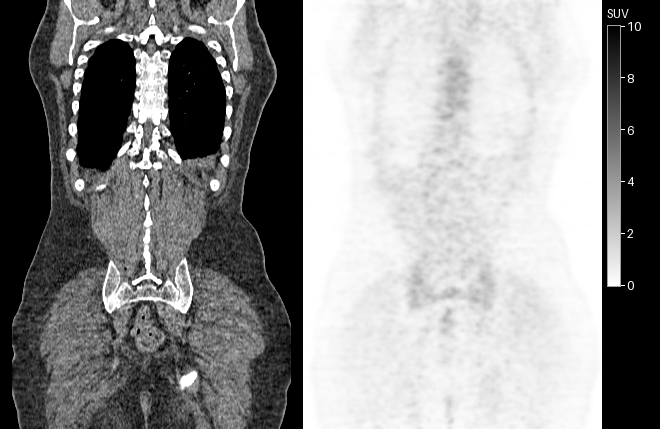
[18F]FDG PET/CT, coronal view; CT on the left, PET in inverted gray scale on the right.
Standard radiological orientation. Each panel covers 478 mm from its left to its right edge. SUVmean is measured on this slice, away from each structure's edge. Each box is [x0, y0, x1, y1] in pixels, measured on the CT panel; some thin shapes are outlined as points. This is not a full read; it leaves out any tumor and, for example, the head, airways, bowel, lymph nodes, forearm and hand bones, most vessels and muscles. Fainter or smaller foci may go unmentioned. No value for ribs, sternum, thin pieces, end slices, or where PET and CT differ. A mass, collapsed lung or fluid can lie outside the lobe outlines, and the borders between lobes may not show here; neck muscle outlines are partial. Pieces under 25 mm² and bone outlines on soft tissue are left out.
The plane lies in the back part of the trunk.
[{"structure": "left lower lobe", "location": "[168, 49, 224, 156]", "uptake": "SUVmean about 0.6"}, {"structure": "right lower lobe", "location": "[77, 49, 134, 166]", "uptake": "SUVmean about 0.6"}, {"structure": "left upper lobe", "location": "[176, 39, 214, 63]", "uptake": "SUVmean about 0.5"}, {"structure": "right upper lobe", "location": "[88, 39, 128, 65]", "uptake": "SUVmean about 0.6"}, {"structure": "left deep back muscles", "location": "[150, 159, 200, 276] and [156, 0, 179, 31]", "uptake": "SUVmean about 1.1"}, {"structure": "right deep back muscles", "location": "[93, 159, 143, 278] and [126, 0, 148, 31]", "uptake": "SUVmean about 1.3"}, {"structure": "left gluteus maximus", "location": "[189, 268, 259, 428]", "uptake": "SUVmean about 0.8"}, {"structure": "right gluteus maximus", "location": "[43, 266, 122, 428]", "uptake": "SUVmean about 0.7"}, {"structure": "left ilium", "location": "[175, 259, 192, 312]", "uptake": "SUVmean about 2.1"}, {"structure": "left ischium", "location": "[179, 371, 196, 389]"}, {"structure": "right ilium", "location": "[102, 260, 119, 312]", "uptake": "SUVmean about 2.2"}, {"structure": "sacrum", "location": "[115, 279, 177, 308] and outline 147,272 153,275 156,279 160,279 161,282 156,282 149,276 148,278 142,278 135,284 132,284 132,281 134,279 137,279 140,275 145,275", "uptake": "SUVmean about 2.1"}, {"structure": "left scapula", "location": "outline 237,0 244,1 231,22 236,51 236,68 234,68 234,49 227,24 214,23 209,19 210,17 213,19 230,19 236,10"}, {"structure": "right scapula", "location": "outline 64,0 69,0 69,3 70,4 70,10 73,16 75,17 76,19 78,19 79,21 81,21 82,19 93,19 94,17 96,17 97,19 97,21 94,21 93,23 79,23 78,25 76,26 76,29 75,30 75,35 74,36 74,40 73,41 73,46 72,47 72,50 71,51 71,57 72,58 72,63 69,63 69,52 70,51 70,47 73,42 73,30 74,29 74,21 73,20 73,17 70,12 70,9 68,8 68,7 66,5 65,5 64,3"}, {"structure": "vertebrae (parts of 17 levels)", "location": "[149, 0, 153, 6] and [149, 15, 153, 23] and [140, 26, 162, 36] and [173, 26, 175, 29] and [156, 34, 170, 44] and [135, 36, 147, 44] and [139, 52, 162, 68] and [139, 69, 164, 81] and [139, 82, 165, 96] and [137, 96, 163, 111] and [139, 111, 159, 125] and [135, 126, 141, 138] and [152, 127, 159, 149] and [128, 142, 138, 154] and [137, 148, 150, 168] and [156, 150, 166, 158] and [130, 161, 134, 168] and [153, 163, 156, 168] and [157, 163, 161, 168] and [143, 174, 147, 186] and [144, 195, 148, 209] and [144, 212, 151, 226] and [143, 229, 149, 243] and [143, 245, 149, 258] and [145, 259, 149, 271]", "uptake": "SUVmean about 2.5"}, {"structure": "right ribs", "location": "[106, 28, 112, 33] and [119, 34, 132, 40] and [84, 41, 97, 50] and [134, 49, 139, 59] and [77, 56, 86, 65] and [135, 66, 138, 72] and [75, 69, 82, 78] and [73, 84, 80, 95] and [72, 101, 78, 113] and [133, 103, 136, 108] and [133, 109, 137, 117] and [69, 124, 76, 134] and [128, 124, 134, 132] and [118, 142, 129, 154] and [67, 148, 74, 160] and [75, 180, 82, 190] and [96, 185, 104, 188]"}, {"structure": "left ribs", "location": "[189, 26, 203, 33] and [170, 37, 180, 42] and [209, 41, 219, 51] and [162, 51, 169, 59] and [217, 56, 224, 66] and [163, 64, 167, 74] and [222, 71, 229, 81] and [226, 88, 231, 98] and [226, 107, 231, 119] and [162, 111, 166, 119] and [161, 126, 168, 136] and [224, 127, 230, 140] and [168, 150, 180, 162] and [222, 155, 227, 166] and [210, 180, 217, 190]"}]